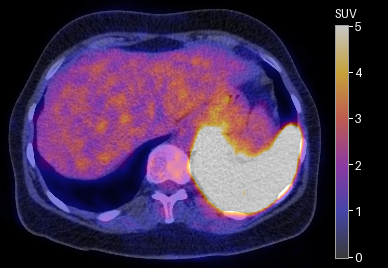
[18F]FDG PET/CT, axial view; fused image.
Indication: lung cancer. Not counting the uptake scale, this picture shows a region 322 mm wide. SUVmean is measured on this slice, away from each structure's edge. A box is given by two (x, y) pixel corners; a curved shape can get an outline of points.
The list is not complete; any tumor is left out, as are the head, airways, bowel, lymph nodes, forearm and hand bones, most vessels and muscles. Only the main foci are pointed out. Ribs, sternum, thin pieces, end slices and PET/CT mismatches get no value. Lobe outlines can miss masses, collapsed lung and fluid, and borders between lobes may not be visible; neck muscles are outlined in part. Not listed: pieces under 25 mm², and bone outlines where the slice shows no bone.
Lower chest and upper abdomen.
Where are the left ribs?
At (264, 56)-(280, 72) and (291, 96)-(300, 112) and (299, 139)-(306, 162) and (274, 185)-(290, 202) and (224, 211)-(244, 218).
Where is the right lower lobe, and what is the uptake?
Outline (167, 136) (147, 153) (146, 170) (133, 195) (106, 210) (80, 209) (57, 198) (34, 158) (36, 151) (54, 173) (65, 179) (87, 182) (109, 176) (142, 145) and (34, 103)-(41, 116); SUVmean 0.5.
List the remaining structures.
Left lower lobe: outline (265, 63) (277, 71) (289, 94) (297, 117) (295, 126) (281, 127) (279, 100)
Right ribs: (45, 62)-(61, 79) and (28, 105)-(35, 119) and (27, 143)-(33, 167) and (48, 191)-(69, 212) and (99, 210)-(120, 219)
Stomach: (190, 90)-(249, 133); SUVmean 3.2; within 1 cm of its outline or inside it: peak above SUV 5, the top of the scale
Vertebra: (147, 145)-(190, 184) and outline (177, 193) (186, 194) (186, 198) (179, 198) (173, 202) (170, 208) (172, 221) (167, 223) (164, 203) (153, 196) (154, 194) (164, 194) (169, 197); SUVmean 2.2
Right deep back muscles: (113, 200)-(163, 230); SUVmean 0.9
Inferior vena cava: (150, 123)-(163, 135)
Liver: (37, 43)-(253, 178); SUVmean 2.3
Spleen: (230, 107)-(272, 156); SUVmean 2.5
Aorta: (176, 128)-(203, 150); SUVmean 1.9
Left deep back muscles: (174, 202)-(226, 230); SUVmean 1.2
There is increased uptake at (188, 123)-(301, 213) (peak above SUV 5, the top of the scale).